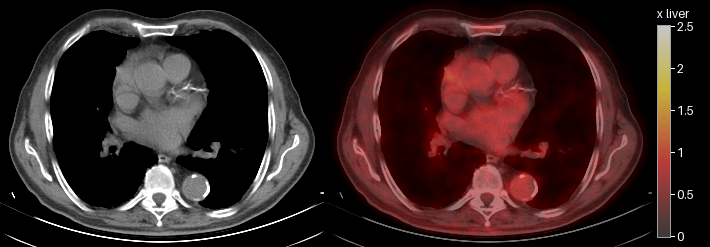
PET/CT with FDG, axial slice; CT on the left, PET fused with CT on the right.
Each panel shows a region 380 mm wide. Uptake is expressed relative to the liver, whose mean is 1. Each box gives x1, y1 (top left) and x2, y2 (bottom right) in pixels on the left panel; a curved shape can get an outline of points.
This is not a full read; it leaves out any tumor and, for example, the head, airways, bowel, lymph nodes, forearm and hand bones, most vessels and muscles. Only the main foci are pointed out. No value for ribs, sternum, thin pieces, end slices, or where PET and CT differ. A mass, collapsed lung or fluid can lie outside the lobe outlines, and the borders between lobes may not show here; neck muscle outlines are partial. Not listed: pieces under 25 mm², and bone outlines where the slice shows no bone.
The slice passes through the chest.
| Structure | Location | Uptake |
|---|---|---|
| left lower lobe | x1=178 y1=119 x2=267 y2=208 and x1=188 y1=137 x2=211 y2=149 | mean uptake 0.2 times the liver's |
| right lower lobe | x1=55 y1=130 x2=156 y2=207 | mean uptake 0.3 times the liver's |
| right middle lobe | x1=51 y1=39 x2=125 y2=139 | mean uptake 0.2 times the liver's |
| left upper lobe | x1=166 y1=31 x2=267 y2=141 | mean uptake 0.2 times the liver's |
| right upper lobe | x1=83 y1=31 x2=138 y2=52 | - |
| left atrium | x1=140 y1=109 x2=184 y2=143 | - |
| right atrium | x1=113 y1=61 x2=132 y2=98 | mean uptake 0.9 times the liver's |
| aorta | x1=134 y1=62 x2=164 y2=97 and x1=183 y1=173 x2=209 y2=199 | mean uptake 0.8 times the liver's |
| main pulmonary artery | x1=164 y1=55 x2=188 y2=82 | - |
| left deep back muscles | x1=164 y1=212 x2=203 y2=226 | mean uptake 0.5 times the liver's |
| right deep back muscles | x1=120 y1=210 x2=154 y2=224 | mean uptake 0.4 times the liver's |
| left scapula | x1=267 y1=136 x2=298 y2=180 | - |
| right scapula | x1=25 y1=140 x2=51 y2=179 | - |
| sternum | x1=139 y1=25 x2=176 y2=36 | - |
| vertebrae (parts of two levels) | x1=142 y1=166 x2=174 y2=205 and x1=144 y1=203 x2=177 y2=218 | - |
| right ribs | x1=63 y1=33 x2=81 y2=49 and x1=45 y1=71 x2=53 y2=99 and x1=46 y1=115 x2=52 y2=141 and outline 54,165 57,166 79,202 89,211 82,209 66,193 56,175 and x1=119 y1=190 x2=144 y2=210 | - |
| left ribs | x1=255 y1=52 x2=272 y2=88 and x1=268 y1=106 x2=274 y2=136 and outline 266,154 269,156 266,170 257,188 252,193 254,180 and x1=174 y1=191 x2=190 y2=207 and x1=207 y1=209 x2=232 y2=217 | - |